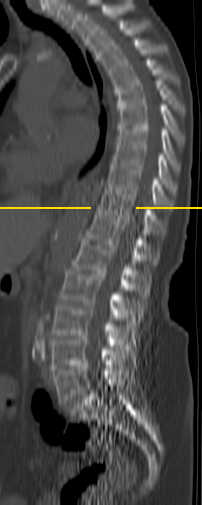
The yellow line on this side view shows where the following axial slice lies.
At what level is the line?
The slice is at T11.
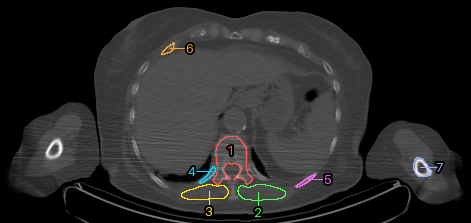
CT, axial slice, bone window.
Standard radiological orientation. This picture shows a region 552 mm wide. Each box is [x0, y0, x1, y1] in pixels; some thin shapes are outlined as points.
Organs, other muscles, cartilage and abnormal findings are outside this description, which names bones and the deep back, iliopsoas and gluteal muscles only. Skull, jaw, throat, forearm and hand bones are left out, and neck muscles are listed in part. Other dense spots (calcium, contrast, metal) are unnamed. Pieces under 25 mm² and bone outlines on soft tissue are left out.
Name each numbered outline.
1: T11
2: left paraspinal muscles
3: right paraspinal muscles
4: right rib 11
5: left rib 10
6: right rib 5
7: left humerus
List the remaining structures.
Part of T10: [229, 185, 236, 199]
Left rib 5: [299, 46, 310, 57]
Left rib 6: [324, 63, 332, 74]
Left rib 7: [333, 81, 339, 93]
Left rib 8: [335, 109, 339, 121]
Left rib 9: [330, 137, 336, 153]
Left rib 11: [246, 164, 266, 180]
Right rib 6: [138, 61, 149, 75]
Right rib 7: [132, 84, 138, 95]
Right rib 8: [130, 109, 134, 124]
Right rib 9: [132, 139, 139, 157]
Right rib 10: [150, 174, 167, 187]
Sternum: [227, 32, 241, 38]
Right humerus: [45, 137, 62, 160]